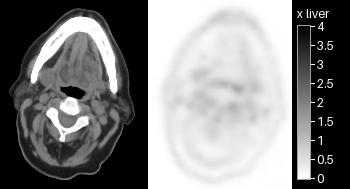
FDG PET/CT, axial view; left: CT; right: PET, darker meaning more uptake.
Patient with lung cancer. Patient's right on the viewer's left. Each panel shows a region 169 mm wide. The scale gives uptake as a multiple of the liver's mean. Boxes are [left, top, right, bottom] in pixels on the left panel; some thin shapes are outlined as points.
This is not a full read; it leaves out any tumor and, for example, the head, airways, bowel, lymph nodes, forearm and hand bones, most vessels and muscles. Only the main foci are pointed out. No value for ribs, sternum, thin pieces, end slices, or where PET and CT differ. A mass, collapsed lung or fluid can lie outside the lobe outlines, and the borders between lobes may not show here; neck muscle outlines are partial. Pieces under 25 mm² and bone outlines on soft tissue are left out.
Level of the upper cervical spine.
Cervical vertebrae (parts of two levels) at [62, 98, 77, 114] and [47, 109, 55, 113] and outline 52,111 56,112 57,120 63,128 72,127 79,118 83,117 87,119 87,123 65,134 64,140 61,141 59,130 47,115.